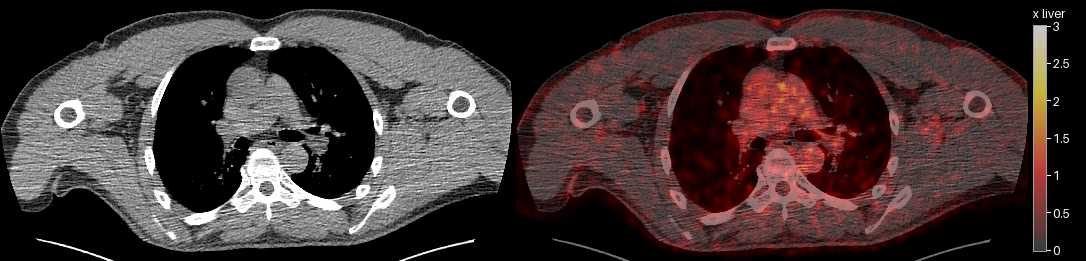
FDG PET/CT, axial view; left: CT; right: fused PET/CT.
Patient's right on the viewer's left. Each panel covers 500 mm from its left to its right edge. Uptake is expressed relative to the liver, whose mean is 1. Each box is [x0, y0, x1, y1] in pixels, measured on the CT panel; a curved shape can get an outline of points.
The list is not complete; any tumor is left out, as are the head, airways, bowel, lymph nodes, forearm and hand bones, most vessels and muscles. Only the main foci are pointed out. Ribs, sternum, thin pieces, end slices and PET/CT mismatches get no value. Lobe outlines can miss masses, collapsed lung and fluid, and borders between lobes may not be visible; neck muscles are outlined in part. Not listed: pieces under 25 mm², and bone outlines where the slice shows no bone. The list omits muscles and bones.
Chest.
| Structure | Location | Uptake |
|---|---|---|
| left lower lobe | [292, 148, 363, 198] | mean uptake 0.4 times the liver's |
| right lower lobe | [159, 147, 246, 212] | mean uptake 0.4 times the liver's |
| left upper lobe | [270, 48, 374, 175] | mean uptake 0.2 times the liver's |
| right upper lobe | [155, 47, 252, 170] | mean uptake 0.2 times the liver's |
| aorta | [229, 68, 263, 103] and [281, 142, 307, 172] | mean uptake 0.9 times the liver's |
| pulmonary artery | [223, 75, 310, 141] | mean uptake 0.9 times the liver's |